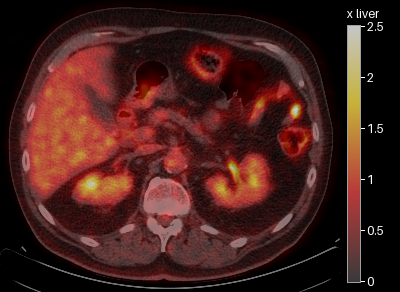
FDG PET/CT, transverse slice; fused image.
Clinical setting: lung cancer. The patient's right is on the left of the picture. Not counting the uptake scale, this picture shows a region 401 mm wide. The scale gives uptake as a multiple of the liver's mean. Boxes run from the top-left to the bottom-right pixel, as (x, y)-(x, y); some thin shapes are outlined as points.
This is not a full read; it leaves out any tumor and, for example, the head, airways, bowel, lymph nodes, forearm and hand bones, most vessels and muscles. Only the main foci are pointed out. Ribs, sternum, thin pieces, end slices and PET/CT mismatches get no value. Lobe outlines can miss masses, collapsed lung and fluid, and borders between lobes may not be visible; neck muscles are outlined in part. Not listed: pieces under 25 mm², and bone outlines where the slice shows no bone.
Abdomen.
Gallbladder (87, 87)-(111, 126): mean uptake 0.3 times the liver's. Left kidney, (206, 154)-(267, 208), mean uptake 1.2 times the liver's. Right kidney, (73, 173)-(132, 204), mean uptake 1.3 times the liver's. The liver is at (29, 46)-(118, 199), here 1.0 times the whole liver's mean. The pancreas is at outline (157, 106) (173, 110) (193, 123) (198, 123) (198, 127) (210, 138) (211, 143) (199, 143) (183, 125) (170, 118) (163, 118) (160, 123) (149, 121) (149, 114), mean uptake 0.7 times the liver's. Stomach (128, 60)-(178, 108): mean uptake 0.6 times the liver's. Aorta, (163, 151)-(186, 172), mean uptake 0.9 times the liver's. The inferior vena cava is at (135, 144)-(156, 154). Portal and splenic vein: (131, 127)-(151, 141) and (165, 122)-(177, 130). The left deep back muscles are at (169, 231)-(228, 264), mean uptake 0.3 times the liver's. Right deep back muscles (100, 232)-(158, 262): mean uptake 0.3 times the liver's. Vertebrae (parts of two levels), (144, 178)-(188, 213) and (147, 218)-(154, 227) and (174, 219)-(181, 230) and (152, 224)-(176, 250), mean uptake 0.6 times the liver's. The right ribs are at (27, 104)-(34, 121) and (23, 151)-(28, 171) and (39, 205)-(54, 224) and (120, 224)-(135, 232) and (81, 237)-(97, 246). The left ribs are at (313, 124)-(318, 140) and (307, 169)-(315, 187) and (273, 214)-(291, 232) and (200, 225)-(218, 233) and (230, 238)-(246, 247).
On PET there is increased uptake at (230, 165)-(235, 171), in or next to the left kidney (peak uptake 2.4 times the liver's mean). Increased uptake in or close to the right kidney lies at (86, 180)-(94, 187); peak uptake 2.4 times the liver's mean.
There is increased uptake outside the named organs at (292, 106)-(298, 114) (peak over 2.5 x liver, where the scale ends).